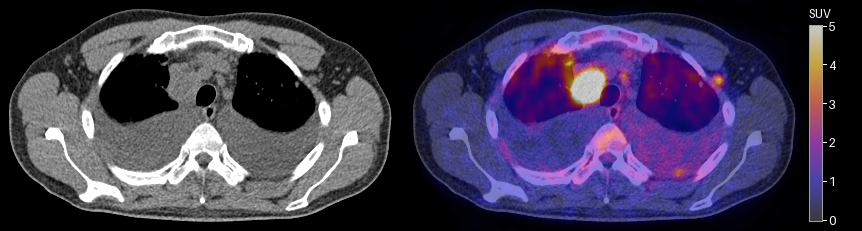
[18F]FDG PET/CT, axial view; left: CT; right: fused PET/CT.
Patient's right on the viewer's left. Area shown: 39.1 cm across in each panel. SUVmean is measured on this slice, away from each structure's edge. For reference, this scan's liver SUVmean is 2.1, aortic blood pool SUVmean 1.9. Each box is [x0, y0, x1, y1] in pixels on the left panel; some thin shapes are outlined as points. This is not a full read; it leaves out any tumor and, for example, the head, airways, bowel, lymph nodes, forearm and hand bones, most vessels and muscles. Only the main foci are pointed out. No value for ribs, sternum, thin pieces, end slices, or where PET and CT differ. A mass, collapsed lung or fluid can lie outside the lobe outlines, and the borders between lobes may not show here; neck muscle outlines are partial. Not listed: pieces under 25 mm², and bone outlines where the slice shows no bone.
Lower neck and top of the chest.
Anatomy and uptake:
- Upper lobe of the right lung: [100, 67, 168, 126]; mean SUV 1.5, below the liver
- Left paraspinal muscles: [208, 175, 236, 200]; mean SUV 0.9
- Right paraspinal muscles: [168, 175, 198, 200]; mean SUV 0.9
- Left scapula: outline 350,131 356,133 357,141 342,150 339,162 310,191 305,205 288,209 287,206 291,202 302,197 336,162 342,141
- Right scapula: outline 50,127 61,132 71,161 90,179 116,186 122,200 106,194 89,201 80,198 87,183 67,159 61,143 46,137; mean SUV 0.9
- Sternum: [171, 25, 234, 48]
- Vertebrae (parts of two levels): [186, 123, 220, 148] and outline 208,151 217,152 217,157 222,165 233,172 236,183 229,183 214,168 209,167 209,163 214,158 and outline 191,152 197,152 193,157 197,167 191,168 176,183 169,182 169,178 174,171 185,165; mean SUV 1.9
- Right ribs: [147, 38, 159, 52] and [99, 55, 121, 85] and [83, 112, 93, 137] and outline 183,146 185,158 169,172 163,183 136,185 120,179 111,169 156,172 173,162
- Left ribs: [247, 40, 252, 51] and [279, 53, 301, 77] and [319, 103, 329, 125] and outline 319,144 321,144 321,151 312,165 296,179 290,180 297,166 and outline 224,146 228,155 247,173 243,179 240,180 223,161 221,151
A focus of increased uptake lies in the chest, right of the midline, at [158, 53, 202, 106]; peak above the display maximum of SUV 5. A focus of increased uptake lies in the lower neck or upper chest, left of the midline, at [310, 76, 318, 85]; SUV up to 4.4 here. A focus of increased uptake lies in the lower neck or upper chest, left of the midline, at [272, 169, 277, 174]; SUV up to 3.3 here. Focal uptake in the chest, right of the midline, at [135, 50, 150, 64]: SUV up to 3.2 here.